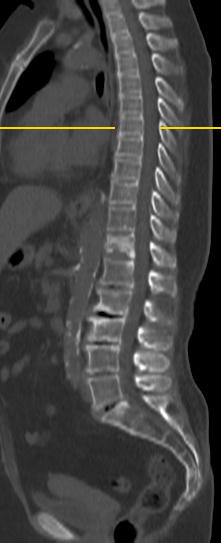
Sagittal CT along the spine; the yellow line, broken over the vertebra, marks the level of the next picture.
Level: T7.
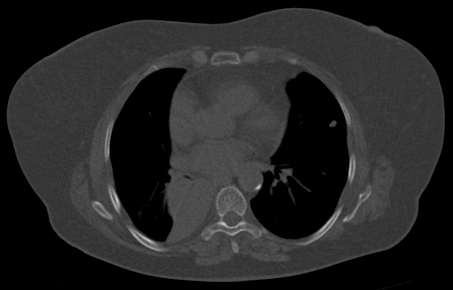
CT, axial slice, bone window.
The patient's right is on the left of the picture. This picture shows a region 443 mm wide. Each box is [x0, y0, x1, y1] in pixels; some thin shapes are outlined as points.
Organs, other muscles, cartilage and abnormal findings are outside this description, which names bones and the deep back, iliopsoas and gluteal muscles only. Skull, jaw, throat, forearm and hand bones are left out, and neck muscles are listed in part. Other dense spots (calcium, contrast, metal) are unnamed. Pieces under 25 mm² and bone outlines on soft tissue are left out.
[{"structure": "part of T6", "location": "[231, 240, 238, 252]"}, {"structure": "T7 vertebra", "location": "[201, 187, 261, 239]"}, {"structure": "left 5th rib", "location": "[337, 97, 349, 125]"}, {"structure": "left 6th rib", "location": "[347, 155, 354, 182]"}, {"structure": "left 7th rib", "location": "[297, 208, 340, 244]"}, {"structure": "right 4th rib", "location": "[144, 65, 157, 74]"}, {"structure": "right 5th rib", "location": "[104, 122, 112, 161]"}, {"structure": "right 6th rib", "location": "[109, 185, 120, 214]"}, {"structure": "right 7th rib", "location": "[129, 228, 168, 251]"}, {"structure": "sternum", "location": "[211, 53, 239, 64]"}, {"structure": "left scapula", "location": "[343, 188, 370, 221]"}, {"structure": "right scapula", "location": "[92, 202, 111, 218]"}, {"structure": "left deep back muscles", "location": "[238, 234, 271, 251]"}, {"structure": "right deep back muscles", "location": "[193, 234, 229, 256]"}]